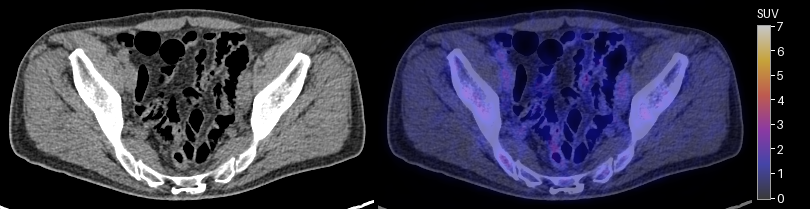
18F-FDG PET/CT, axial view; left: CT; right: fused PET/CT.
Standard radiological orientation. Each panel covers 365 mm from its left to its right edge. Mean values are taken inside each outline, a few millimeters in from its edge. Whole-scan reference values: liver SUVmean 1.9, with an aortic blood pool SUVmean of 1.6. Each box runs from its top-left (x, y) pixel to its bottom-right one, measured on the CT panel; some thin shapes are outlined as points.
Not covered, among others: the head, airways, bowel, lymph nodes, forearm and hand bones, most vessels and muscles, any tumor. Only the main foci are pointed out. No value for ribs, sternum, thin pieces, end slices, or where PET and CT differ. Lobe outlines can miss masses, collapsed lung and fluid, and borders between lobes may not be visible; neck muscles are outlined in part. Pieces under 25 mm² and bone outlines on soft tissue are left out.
Pelvic level.
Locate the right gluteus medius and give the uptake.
Outline (36, 60) (43, 62) (47, 82) (61, 104) (100, 142) (91, 141) (70, 128) (47, 127) (30, 118) (25, 86) (28, 66); SUVmean about 0.7.
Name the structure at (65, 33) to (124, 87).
Right iliopsoas, SUVmean about 0.8.
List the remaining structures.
Sacrum: (168, 174) to (207, 193) and (138, 162) to (164, 185) and (215, 159) to (235, 182); SUVmean about 1.2
Left external iliac artery: (242, 68) to (249, 84)
Right gluteus maximus: outline (28, 119) (47, 128) (60, 129) (95, 146) (110, 162) (141, 184) (119, 181) (47, 152) (30, 135); SUVmean about 0.6
Left gluteus maximus: outline (339, 131) (343, 133) (341, 141) (334, 150) (285, 162) (255, 178) (244, 179) (248, 171) (272, 151); SUVmean about 0.6
Left external iliac vein: (238, 82) to (251, 107)
Left gluteus minimus: outline (319, 57) (331, 60) (331, 64) (318, 92) (294, 119) (282, 121) (287, 108) (309, 82) (313, 63); SUVmean about 0.9
Right gluteus minimus: outline (53, 53) (63, 56) (70, 82) (94, 114) (95, 124) (75, 112) (58, 92) (48, 68) (48, 57); SUVmean about 0.9
Left iliopsoas: (250, 34) to (311, 88); SUVmean about 0.7
Right external iliac vein: (125, 63) to (135, 92)
Left gluteus medius: (275, 62) to (346, 142); SUVmean about 0.7
Right ilium: outline (75, 49) (81, 49) (95, 70) (117, 91) (120, 97) (120, 141) (137, 163) (137, 170) (125, 169) (93, 109) (79, 95) (70, 59); SUVmean about 1.4
Right external iliac artery: (118, 49) to (127, 62)
Left ilium: outline (298, 53) (309, 59) (300, 92) (271, 130) (255, 143) (251, 162) (238, 170) (236, 160) (255, 141) (252, 127) (255, 97) (284, 72); SUVmean about 1.3